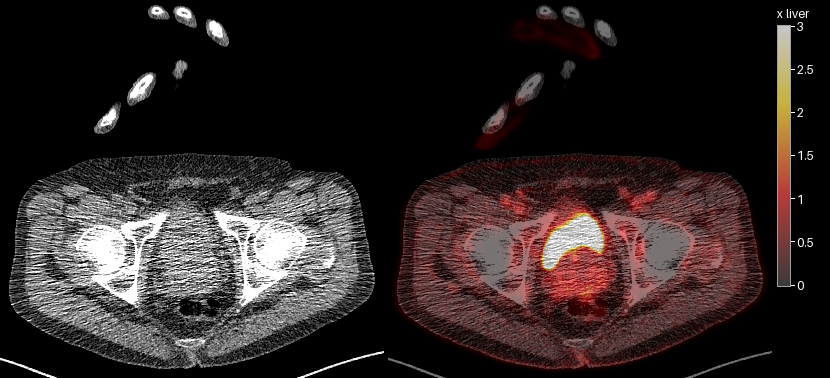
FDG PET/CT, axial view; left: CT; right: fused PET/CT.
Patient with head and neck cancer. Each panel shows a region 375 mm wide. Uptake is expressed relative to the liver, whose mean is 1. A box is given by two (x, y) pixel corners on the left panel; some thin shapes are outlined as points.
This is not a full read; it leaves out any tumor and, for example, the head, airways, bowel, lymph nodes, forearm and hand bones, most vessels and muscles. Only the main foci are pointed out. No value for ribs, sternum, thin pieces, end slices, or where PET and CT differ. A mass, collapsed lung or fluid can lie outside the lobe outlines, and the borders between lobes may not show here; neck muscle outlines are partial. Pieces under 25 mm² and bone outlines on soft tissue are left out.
Pelvis.
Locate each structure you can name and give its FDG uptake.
Bladder, (160, 206)-(212, 269), peak above the display maximum of 3 x liver. The left femoral artery is at (258, 191)-(268, 200). The right femoral artery is at (112, 194)-(122, 204). Left femoral vein: (244, 194)-(257, 208). The right femoral vein is at (123, 200)-(137, 213). The left gluteus maximus is at outline (343, 272) (350, 272) (350, 285) (328, 307) (232, 350) (215, 351) (210, 347) (221, 332) (244, 317) (269, 308) (295, 292) (314, 288), about 0.3 x liver. Right gluteus maximus, outline (33, 280) (92, 303) (119, 319) (152, 329) (165, 342) (165, 355) (155, 356) (136, 350) (39, 310) (30, 299), about 0.3 x liver. Right gluteus medius (25, 234)-(61, 285): about 0.3 x liver. Right gluteus minimus at outline (56, 245) (61, 249) (66, 261) (80, 272) (85, 279) (83, 281) (73, 278) (56, 265) (53, 259) (53, 248). Left iliopsoas muscle, (266, 191)-(305, 224), about 0.3 x liver. Right iliopsoas muscle (79, 195)-(115, 216): about 0.3 x liver. Left pelvic bone around the acetabulum, outline (216, 209) (257, 220) (259, 226) (246, 244) (249, 256) (285, 272) (244, 304) (240, 302) (244, 284) (240, 250) (236, 241) (214, 218) (212, 211), about 0.4 x liver. Right pelvic bone around the acetabulum outline (165, 210) (169, 216) (140, 253) (137, 301) (131, 304) (96, 282) (93, 276) (129, 259) (133, 245) (122, 235) (121, 227) (125, 223) (145, 220): about 0.4 x liver. The coccyx or lowest sacrum is at (184, 339)-(196, 344). Left femur (254, 220)-(308, 269) and (323, 247)-(334, 268): about 0.1 x liver. The right femur is at (75, 225)-(125, 274), about 0.1 x liver.